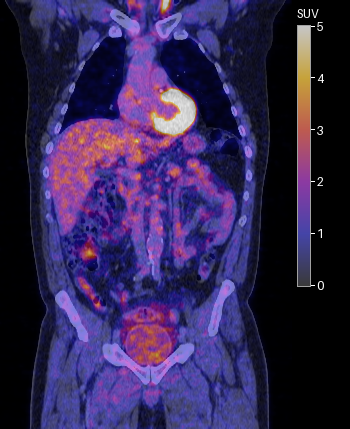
FDG PET/CT, coronal view; fused image.
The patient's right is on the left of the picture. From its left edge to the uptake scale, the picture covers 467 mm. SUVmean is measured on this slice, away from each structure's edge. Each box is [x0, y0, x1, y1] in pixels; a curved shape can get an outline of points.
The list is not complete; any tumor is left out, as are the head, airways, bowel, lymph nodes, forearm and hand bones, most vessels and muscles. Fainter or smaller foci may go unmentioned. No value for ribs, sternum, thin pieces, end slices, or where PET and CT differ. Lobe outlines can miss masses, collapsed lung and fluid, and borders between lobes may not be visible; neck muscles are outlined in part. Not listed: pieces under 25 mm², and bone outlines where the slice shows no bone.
The plane lies in the middle of the trunk.
Urinary bladder, [126, 326, 170, 364], peak SUV 3.9 in this picture. Gallbladder: [96, 169, 103, 173]. The liver is at outline 97,118 117,120 131,127 137,133 141,133 155,141 160,141 166,137 176,137 176,140 162,149 161,147 153,147 148,158 141,160 133,168 127,166 123,153 95,160 90,168 98,172 98,177 90,185 86,196 81,202 72,228 61,235 50,190 48,166 55,139 66,127 72,126 77,122 96,120, SUVmean 2.4. Left lower lobe [207, 109, 239, 138]: SUVmean 0.3. Right lower lobe: outline 73,116 81,116 82,118 86,119 76,119 73,123 65,126 62,130 60,130 65,118 72,118. Right middle lobe [65, 90, 118, 119]: SUVmean 0.5. The left upper lobe is at [162, 39, 229, 121], SUVmean 0.4. Right upper lobe [71, 37, 124, 96]: SUVmean 0.4. The pancreas is at [123, 180, 140, 209] and [166, 163, 180, 175], SUVmean 2.2. The stomach is at [183, 133, 206, 154], SUVmean 1.8. Myocardium, outline 168,94 180,94 187,97 195,107 195,123 192,128 180,134 163,132 154,123 153,114 166,127 182,127 190,119 188,107 185,103 175,98 163,98, above SUV 5, the top of the scale. Right atrium, [116, 88, 151, 126], SUVmean 1.9. The left ventricle is at [151, 97, 189, 126], above SUV 5, the top of the scale. The aorta is at [127, 45, 158, 106] and [146, 210, 162, 259], SUVmean 1.7. Left common iliac artery [151, 259, 159, 280]: SUVmean 1.2. Left external iliac artery at [179, 326, 185, 332]. The right iliac artery is at outline 148,260 152,261 148,266 147,271 139,280 135,280 135,274 143,267 144,264 147,263. Right external iliac artery at [114, 330, 118, 332]. The left external iliac or femoral vein is at [177, 333, 184, 342]. Right external iliac or femoral vein: [112, 333, 118, 342]. The inferior vena cava is at [130, 210, 147, 263], SUVmean 1.4. The portal and splenic vein is at [116, 167, 140, 181] and [105, 155, 118, 164] and [165, 176, 168, 179], SUVmean 1.7. Pulmonary artery, [149, 67, 166, 87], SUVmean 1.7. The left gluteus medius is at [231, 303, 239, 331]. Left gluteus minimus, [221, 300, 231, 334], SUVmean 0.8. Right gluteus minimus at [61, 315, 68, 334]. Left iliopsoas [187, 288, 220, 379]: SUVmean 1.0. Right iliopsoas [76, 303, 109, 353] and [77, 358, 93, 381]: SUVmean 0.9. Left pubic bone, outline 185,343 192,343 193,345 189,357 185,361 176,361 171,364 159,378 159,381 154,383 151,379 150,367 156,367 164,362 176,348, SUVmean 1.4. The left ilium is at outline 224,279 232,281 233,287 222,302 217,331 215,334 209,334 209,322, SUVmean 1.3. Right hip bone outline 104,343 115,343 132,362 140,367 147,367 147,383 143,383 126,364 113,364 104,359 102,355 102,345: SUVmean 1.4. Right ilium outline 59,290 64,290 72,303 81,325 86,330 86,340 79,338 76,328 71,323 65,309 55,301 55,294: SUVmean 1.3. Left clavicle, [156, 13, 180, 38], SUVmean 1.0. Right clavicle, [110, 9, 138, 33], SUVmean 0.7. Right ribs at [109, 28, 120, 36] and [92, 43, 98, 50] and [79, 62, 84, 70] and [69, 82, 75, 93] and [61, 105, 67, 113] and [55, 124, 60, 134] and [46, 142, 52, 153] and [43, 167, 47, 177] and [45, 191, 49, 198]. The left ribs are at [174, 28, 186, 38] and [198, 45, 203, 51] and [214, 64, 220, 72] and [223, 84, 227, 93] and [231, 107, 236, 115] and [238, 126, 244, 136] and [245, 146, 250, 156] and [246, 170, 251, 179] and [243, 191, 247, 199] and [238, 215, 245, 226].
Focal uptake in the lower neck, left of the midline, at [161, 0, 169, 12]: peak above SUV 5, the top of the scale.